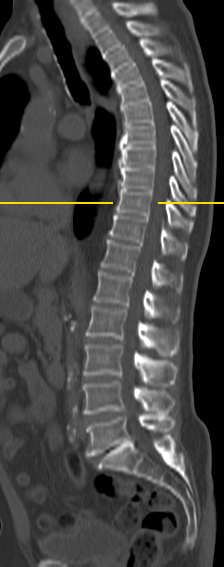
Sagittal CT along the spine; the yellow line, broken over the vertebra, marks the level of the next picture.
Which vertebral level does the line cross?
Level: T10.
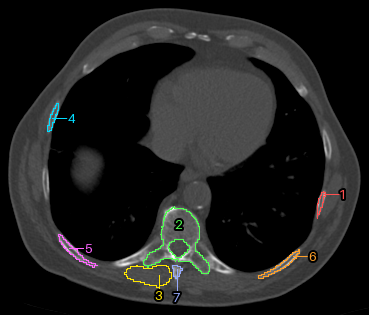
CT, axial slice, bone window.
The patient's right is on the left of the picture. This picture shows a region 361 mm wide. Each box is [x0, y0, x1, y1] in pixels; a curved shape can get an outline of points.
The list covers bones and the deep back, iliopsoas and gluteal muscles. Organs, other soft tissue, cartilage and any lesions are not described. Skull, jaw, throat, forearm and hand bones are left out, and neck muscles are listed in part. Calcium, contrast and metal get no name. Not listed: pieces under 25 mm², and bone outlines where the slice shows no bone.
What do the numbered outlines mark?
1: left rib 8
2: T10
3: right paraspinal muscles
4: right rib 7
5: right rib 9
6: left rib 9
7: T9
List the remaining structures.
Left rib 7: [323, 131, 331, 161]
Left rib 10: [199, 243, 232, 273]
Right rib 6: [83, 65, 90, 73]
Right rib 8: [43, 168, 48, 199]
Right rib 10: outline 156,238 158,238 158,242 152,246 140,261 123,266 115,264 148,246
Sternum: [188, 33, 208, 40]
Left paraspinal muscles: [181, 268, 235, 291]